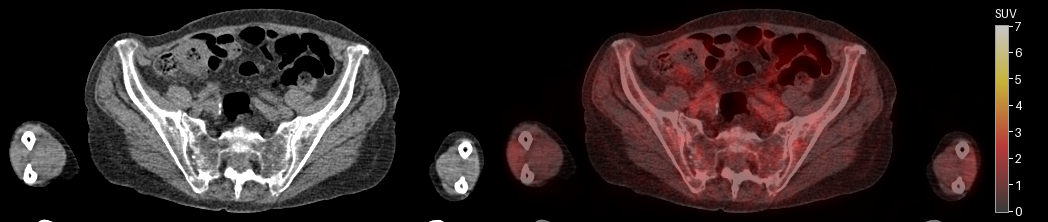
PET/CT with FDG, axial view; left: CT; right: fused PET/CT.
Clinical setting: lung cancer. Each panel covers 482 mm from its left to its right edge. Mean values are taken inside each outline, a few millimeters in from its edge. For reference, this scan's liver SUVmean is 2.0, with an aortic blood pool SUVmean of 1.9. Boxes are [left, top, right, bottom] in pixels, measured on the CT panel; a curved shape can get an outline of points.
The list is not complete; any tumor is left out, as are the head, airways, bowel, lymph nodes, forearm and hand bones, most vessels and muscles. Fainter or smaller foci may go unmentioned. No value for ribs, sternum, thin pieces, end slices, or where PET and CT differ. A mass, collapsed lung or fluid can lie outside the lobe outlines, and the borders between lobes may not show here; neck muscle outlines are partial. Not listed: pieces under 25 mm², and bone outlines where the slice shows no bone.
Pelvis.
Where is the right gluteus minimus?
Outline 114,58 118,59 120,65 123,86 133,103 137,105 138,111 128,106 116,91 111,71.
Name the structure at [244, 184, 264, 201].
Left deep back muscles, SUVmean about 0.9.
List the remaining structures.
Right deep back muscles: [208, 179, 232, 200]; SUVmean about 0.9
Right iliopsoas: [141, 79, 190, 111]; SUVmean about 0.9
Right gluteus maximus: outline 127,136 137,138 148,150 174,165 186,181 189,192 181,191 134,160 125,143; SUVmean about 0.7
Left gluteus minimus: outline 362,62 366,62 369,70 363,97 349,114 336,120 352,98; SUVmean about 1.0
Right gluteus medius: outline 101,85 107,85 128,110 157,133 163,142 163,152 148,146 105,111 98,98; SUVmean about 0.8
Right iliac vein: [201, 101, 214, 111]
Left iliac vein: [259, 104, 278, 118] and [282, 108, 292, 117]
Sacrum: [182, 116, 297, 195]; SUVmean about 1.2
Right ilium: outline 121,39 132,39 137,44 133,48 132,64 147,97 162,110 180,112 180,124 187,136 187,160 192,171 203,176 200,192 193,189 153,122 127,91 124,67 116,46; SUVmean about 1.3
Left iliopsoas: [284, 85, 335, 114]; SUVmean about 0.8
Left ilium: outline 353,45 364,45 367,52 358,62 351,98 324,128 286,188 273,194 271,190 276,189 275,182 287,174 290,166 291,138 299,119 320,112 330,103 347,71 348,47; SUVmean about 1.3
Right iliac artery: [193, 84, 215, 112]
Left gluteus maximus: outline 356,138 361,138 361,147 352,163 300,194 285,197 311,165; SUVmean about 0.8
Left gluteus medius: outline 372,76 377,76 383,95 383,106 377,117 317,157 311,157 322,138 361,106; SUVmean about 0.7
Left iliac artery: [265, 93, 275, 101] and [279, 105, 287, 111]